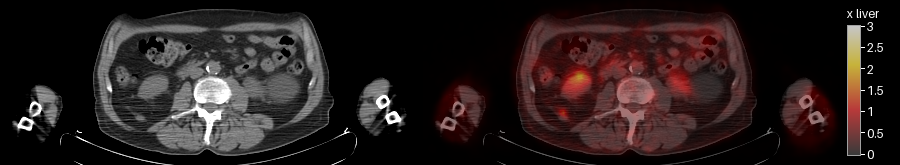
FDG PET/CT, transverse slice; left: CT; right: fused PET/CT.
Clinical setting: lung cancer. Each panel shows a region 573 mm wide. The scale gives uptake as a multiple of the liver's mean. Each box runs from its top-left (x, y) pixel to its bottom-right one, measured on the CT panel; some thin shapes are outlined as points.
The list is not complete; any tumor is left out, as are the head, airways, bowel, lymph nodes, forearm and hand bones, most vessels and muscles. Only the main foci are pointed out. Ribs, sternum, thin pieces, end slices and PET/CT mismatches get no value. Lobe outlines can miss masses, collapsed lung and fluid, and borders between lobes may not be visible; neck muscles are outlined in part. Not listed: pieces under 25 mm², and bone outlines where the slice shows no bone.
The slice passes through the abdomen.
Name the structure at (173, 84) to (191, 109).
Right psoas, mean uptake 0.3 times the liver's.
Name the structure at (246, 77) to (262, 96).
Left kidney.
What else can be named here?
Left deep back muscles: (213, 119) to (261, 149); mean uptake 0.3 times the liver's
Left rib: (310, 80) to (313, 85)
Right rib: (107, 82) to (111, 91)
Right deep back muscles: (159, 120) to (203, 148); mean uptake 0.3 times the liver's
Inferior vena cava: (191, 67) to (203, 78)
Left psoas: (229, 80) to (246, 110); mean uptake 0.2 times the liver's
Right kidney: (138, 75) to (168, 97); mean uptake 1.1 times the liver's
Vertebra: (194, 78) to (229, 103) and outline (195, 107) (209, 114) (215, 111) (220, 113) (220, 117) (212, 122) (208, 143) (204, 139) (206, 120) (199, 116) (197, 110) (177, 118) (172, 117); mean uptake 0.4 times the liver's
Aorta: (206, 61) to (219, 73)